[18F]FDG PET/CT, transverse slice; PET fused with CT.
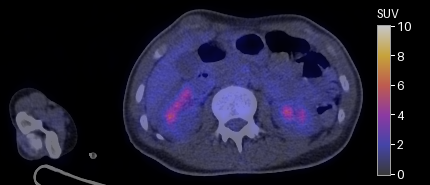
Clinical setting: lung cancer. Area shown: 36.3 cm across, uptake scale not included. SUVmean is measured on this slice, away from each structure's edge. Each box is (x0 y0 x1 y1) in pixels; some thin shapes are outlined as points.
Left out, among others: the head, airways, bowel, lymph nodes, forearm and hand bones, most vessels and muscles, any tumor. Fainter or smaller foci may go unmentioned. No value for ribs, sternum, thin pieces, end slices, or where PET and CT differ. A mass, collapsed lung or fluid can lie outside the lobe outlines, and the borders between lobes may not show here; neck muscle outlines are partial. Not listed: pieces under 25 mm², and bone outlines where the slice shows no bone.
The slice passes through the abdomen.
Gallbladder (176 51 201 75): SUVmean about 1.1, below the liver. Left kidney (276 105 311 130): SUVmean about 2.7, above the liver. Right kidney (159 85 196 134): SUVmean about 2.6, above the liver. Liver, outline 197,31 211,37 196,49 183,50 176,58 176,70 181,77 159,105 158,126 154,126 146,109 149,76 171,47 183,36 and (225 33 242 38), SUVmean about 1.6. The stomach is at (232 33 268 61), SUVmean about 0.8, below the liver. Aorta at (234 68 248 84). Left deep back muscles (245 136 301 166): SUVmean about 0.5. Right deep back muscles (176 144 238 167): SUVmean about 0.6. Left psoas at (259 96 268 123). Right psoas: (202 102 213 130). Right humerus, outline 21,112 31,114 55,133 60,149 57,156 50,155 40,131 27,134 21,131 16,120, SUVmean about 0.3. The vertebra is at (212 87 262 151), SUVmean about 1.7. Right ribs at (137 84 144 100) and (140 115 147 127). Left ribs: (340 76 347 89) and (339 110 344 120).
Increased uptake in or close to the left kidney lies at (284 109 290 115); peak SUV 4.8 in this picture. Increased uptake in or close to the right kidney lies at (167 112 174 120); peak SUV 5.2 in this picture.